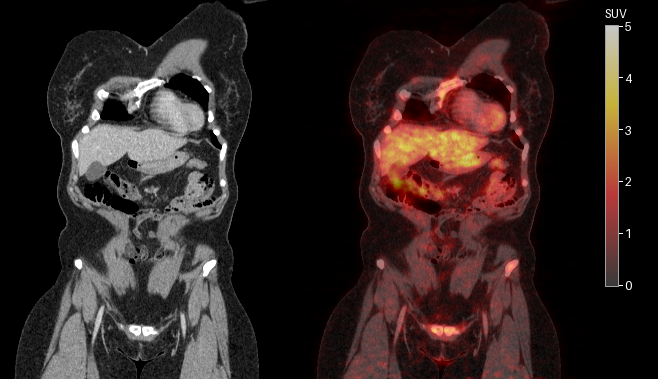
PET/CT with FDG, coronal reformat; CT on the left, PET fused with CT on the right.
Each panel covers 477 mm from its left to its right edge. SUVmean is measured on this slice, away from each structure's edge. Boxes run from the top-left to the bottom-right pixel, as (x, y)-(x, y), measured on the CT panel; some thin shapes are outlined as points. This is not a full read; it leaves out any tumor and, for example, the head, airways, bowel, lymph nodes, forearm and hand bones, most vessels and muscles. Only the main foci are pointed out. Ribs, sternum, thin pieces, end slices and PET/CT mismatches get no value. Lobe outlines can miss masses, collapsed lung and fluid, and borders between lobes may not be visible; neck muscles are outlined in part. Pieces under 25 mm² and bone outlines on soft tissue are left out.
The plane lies in the front part of the trunk.
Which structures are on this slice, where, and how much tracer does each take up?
Structures:
Gallbladder: (85, 162)-(105, 180); SUVmean about 2.1, below the liver
Liver: (79, 125)-(186, 174); SUVmean about 2.7
Right middle lobe: (101, 102)-(130, 120)
Left upper lobe: (168, 74)-(207, 107) and (211, 134)-(218, 146); SUVmean about 0.4, well below the liver
Stomach: (133, 151)-(188, 174); SUVmean about 2.4, similar to the liver
Myocardium: (182, 102)-(204, 129)
Left ventricle: (190, 110)-(198, 122)
Right ventricle: (155, 91)-(189, 133); SUVmean about 1.3, below the liver
Left femoral artery: (181, 313)-(185, 329)
Right external iliac or femoral artery: (95, 306)-(102, 327)
Left iliopsoas: (189, 281)-(205, 323); SUVmean about 0.7
Right iliopsoas: (81, 283)-(95, 319); SUVmean about 0.7
Left ilium: (203, 260)-(214, 275)
Left pubic bone near the pubic tubercle: (143, 327)-(155, 335)
Right pubic bone near the pubic tubercle: (129, 326)-(140, 334)
Right ilium: (75, 259)-(81, 267)
Sternum: (135, 77)-(159, 97)
Right ribs: (98, 89)-(108, 99) and (92, 110)-(99, 120) and (82, 126)-(88, 131) and (72, 141)-(78, 157)
Left ribs: (192, 76)-(199, 79) and (204, 86)-(209, 92) and (208, 112)-(212, 121) and (213, 130)-(218, 134) and (220, 144)-(224, 159) and (220, 180)-(224, 185)